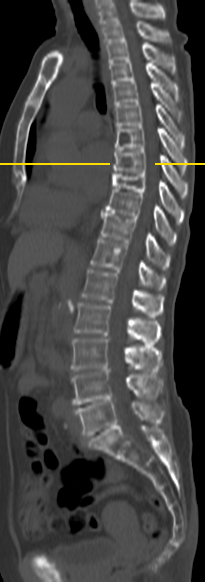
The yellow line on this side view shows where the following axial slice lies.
The line crosses the T8 vertebral body.
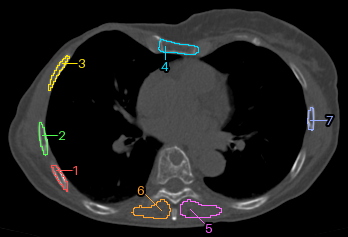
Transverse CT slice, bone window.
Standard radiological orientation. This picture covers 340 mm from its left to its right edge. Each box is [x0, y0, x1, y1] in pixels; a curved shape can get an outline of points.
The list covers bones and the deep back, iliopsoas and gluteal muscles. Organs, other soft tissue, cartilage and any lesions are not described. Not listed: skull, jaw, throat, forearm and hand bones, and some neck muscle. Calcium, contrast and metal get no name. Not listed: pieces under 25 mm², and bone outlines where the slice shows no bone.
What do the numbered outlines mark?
1: right 7th rib
2: right 6th rib
3: right 5th rib
4: sternum
5: left deep back muscles
6: right deep back muscles
7: left 6th rib
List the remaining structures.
Part of T7: [171, 208, 176, 218]
T8 vertebra: [157, 147, 192, 184] and [147, 187, 202, 206]
Left 4th rib: [251, 38, 259, 44]
Left 5th rib: [291, 64, 306, 89]
Left 7th rib: [290, 151, 304, 180]
Left 8th rib: [230, 198, 266, 209]
Right 8th rib: [83, 201, 118, 214]